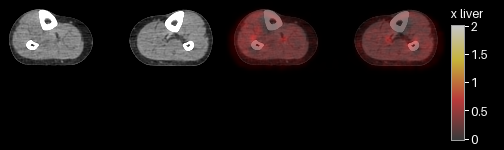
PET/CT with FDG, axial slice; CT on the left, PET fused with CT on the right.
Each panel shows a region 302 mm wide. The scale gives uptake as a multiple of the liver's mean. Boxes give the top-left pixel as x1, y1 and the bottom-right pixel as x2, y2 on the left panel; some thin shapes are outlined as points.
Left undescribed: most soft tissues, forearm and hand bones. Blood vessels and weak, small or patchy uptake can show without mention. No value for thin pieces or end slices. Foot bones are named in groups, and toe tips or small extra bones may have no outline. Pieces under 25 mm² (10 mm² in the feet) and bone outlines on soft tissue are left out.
Lower legs.
Left fibula: x1=183 y1=41 x2=193 y2=50. The right fibula is at x1=26 y1=40 x2=37 y2=49. The left tibia is at x1=165 y1=11 x2=183 y2=31, about 0.1 x liver. Right tibia, x1=39 y1=10 x2=56 y2=30, about 0.2 x liver.